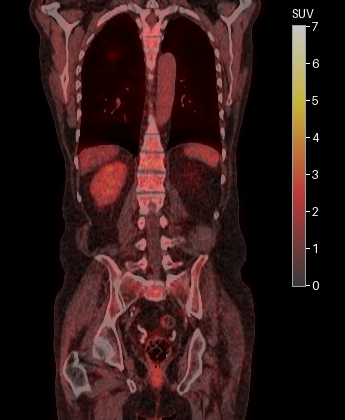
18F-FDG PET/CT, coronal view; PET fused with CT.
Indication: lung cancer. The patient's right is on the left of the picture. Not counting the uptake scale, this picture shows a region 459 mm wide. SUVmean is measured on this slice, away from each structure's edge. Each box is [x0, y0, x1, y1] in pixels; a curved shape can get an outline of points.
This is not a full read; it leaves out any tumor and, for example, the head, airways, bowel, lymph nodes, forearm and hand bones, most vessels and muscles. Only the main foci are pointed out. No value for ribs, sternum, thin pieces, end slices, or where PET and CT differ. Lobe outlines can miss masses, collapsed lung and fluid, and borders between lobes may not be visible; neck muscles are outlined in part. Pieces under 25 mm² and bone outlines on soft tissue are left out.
The plane lies in the back part of the trunk.
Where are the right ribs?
Outline 119,6 126,6 127,8 125,10 119,10 97,25 105,13 and [136, 19, 140, 25] and [87, 36, 92, 44] and [79, 51, 83, 59] and [77, 66, 80, 72] and [76, 81, 79, 89] and [77, 94, 80, 102] and [77, 111, 80, 121] and [76, 129, 78, 138] and [75, 156, 76, 166] and [77, 191, 80, 200].
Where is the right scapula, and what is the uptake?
Outline 52,2 57,2 56,10 65,21 76,21 67,37 65,100 60,80 66,63 65,32 54,17 47,12 43,12 41,8; SUVmean 0.8.
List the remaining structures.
Right upper lobe: [81, 15, 142, 85]; SUVmean 0.4, well below the liver
Right psoas: [119, 182, 135, 241]; SUVmean 0.8
Left ilium: [187, 255, 207, 318]; SUVmean 1.4
Left gluteus medius: [200, 262, 218, 327]; SUVmean 0.8
Right ischium: [126, 379, 135, 393]
Left ribs: [180, 9, 196, 18] and [161, 21, 165, 27] and [208, 32, 212, 40] and [214, 49, 217, 55] and [215, 64, 219, 72] and [216, 79, 220, 87] and [218, 94, 221, 102] and [219, 109, 222, 119] and [220, 127, 223, 138] and [222, 148, 224, 158] and [221, 174, 224, 183] and [213, 210, 217, 218]
Left gluteus maximus: [221, 292, 243, 408]; SUVmean 0.8
Right femur: [62, 352, 90, 395] and [91, 341, 107, 359]; SUVmean 0.4
Spleen: [185, 142, 217, 166]; SUVmean 1.8, similar to the liver
Left upper lobe: [162, 19, 213, 68]; SUVmean 0.4, well below the liver
Right gluteus medius: [63, 262, 106, 353]; SUVmean 0.9
Right kidney: [90, 161, 125, 203]; SUVmean 2.4, above the liver
Left deep back muscles: [158, 0, 174, 6]
Aorta: [155, 52, 175, 125]; SUVmean 1.6, similar to the liver
Right lower lobe: [77, 64, 143, 155]; SUVmean 0.5, well below the liver
Vertebrae (parts of 14 levels): [147, 0, 157, 8] and [128, 4, 149, 18] and [154, 6, 176, 18] and [141, 17, 160, 35] and [143, 37, 159, 50] and [144, 51, 157, 63] and [147, 64, 153, 70] and [148, 73, 151, 76] and [145, 118, 157, 132] and [141, 135, 162, 149] and [138, 152, 165, 170] and [136, 172, 164, 190] and [136, 193, 163, 213] and [160, 216, 167, 226] and [138, 217, 143, 228] and [160, 234, 184, 248] and [135, 238, 145, 248] and [162, 255, 181, 267] and [126, 257, 146, 269]; SUVmean 2.2
Right deep back muscles: [128, 0, 146, 6]
Sacrum: [118, 272, 188, 310]; SUVmean 1.4
Left psoas: [168, 184, 184, 218]; SUVmean 0.8
Right ilium and acetabulum: [94, 255, 123, 370]; SUVmean 1.0
Right gluteus minimus: outline 101,306 104,306 102,320 92,340 86,348 77,350 91,329; SUVmean 0.8
Liver: [79, 144, 118, 173]; SUVmean 1.6
Left lower lobe: [168, 64, 220, 151]; SUVmean 0.5, well below the liver
Left scapula: outline 239,0 249,0 249,5 248,6 246,6 245,8 243,8 242,10 241,10 240,12 238,13 235,20 233,20 231,22 229,26 229,35 230,36 230,40 231,41 231,55 232,56 231,58 231,65 230,66 230,68 231,69 231,91 230,92 230,98 231,100 229,104 227,104 227,97 229,95 229,90 230,89 230,81 231,80 230,78 230,69 229,68 230,66 230,52 229,51 229,32 228,31 227,24 225,23 225,22 223,20 222,20 222,17 228,17 229,15 231,15 233,11 235,10 236,7 237,7 239,5; SUVmean 0.6
Left hip bone: [177, 330, 204, 395]; SUVmean 0.8